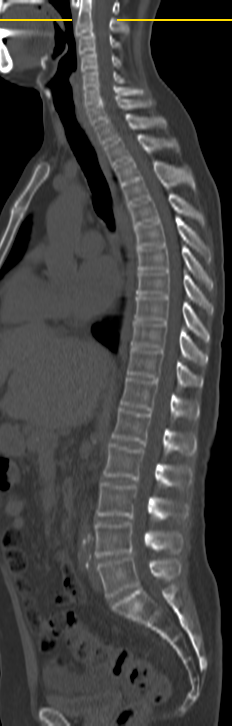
The yellow line on this side view shows where the following axial slice lies.
Level: C2.
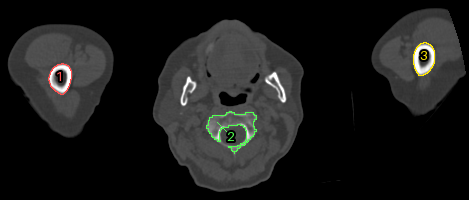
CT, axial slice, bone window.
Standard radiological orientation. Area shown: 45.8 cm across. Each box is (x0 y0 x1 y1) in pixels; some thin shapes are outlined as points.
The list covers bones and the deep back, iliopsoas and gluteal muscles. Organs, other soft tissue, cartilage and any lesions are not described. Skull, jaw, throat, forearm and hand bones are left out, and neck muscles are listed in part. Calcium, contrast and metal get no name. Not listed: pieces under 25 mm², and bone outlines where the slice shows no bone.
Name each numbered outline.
1: right humerus
2: C2 vertebra
3: left humerus